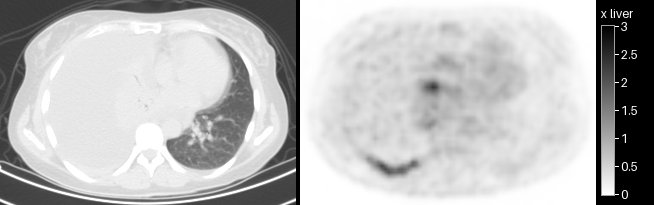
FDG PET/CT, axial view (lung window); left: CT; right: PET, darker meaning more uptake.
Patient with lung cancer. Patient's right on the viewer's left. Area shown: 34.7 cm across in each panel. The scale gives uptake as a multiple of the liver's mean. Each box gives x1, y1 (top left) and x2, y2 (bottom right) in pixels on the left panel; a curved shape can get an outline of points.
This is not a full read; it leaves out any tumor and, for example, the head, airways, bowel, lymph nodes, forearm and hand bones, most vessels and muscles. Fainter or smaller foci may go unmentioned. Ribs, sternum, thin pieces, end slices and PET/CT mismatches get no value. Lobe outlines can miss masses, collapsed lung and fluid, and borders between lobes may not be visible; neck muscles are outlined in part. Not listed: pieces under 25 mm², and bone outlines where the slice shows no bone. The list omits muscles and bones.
The slice passes through the chest.
Anatomy and uptake:
- Left lower lobe: x1=166 y1=103 x2=253 y2=170; mean uptake 0.4 times the liver's
- Left upper lobe: x1=216 y1=39 x2=253 y2=108; mean uptake 0.3 times the liver's
- Myocardium: outline 215,56 225,65 227,77 222,91 208,100 206,95 220,81 221,72 218,66 210,65 198,70 186,68 197,60
- Left atrium: x1=159 y1=84 x2=202 y2=109; mean uptake 0.8 times the liver's
- Right atrium: x1=151 y1=57 x2=175 y2=84; mean uptake 0.8 times the liver's
- Left ventricle: x1=182 y1=66 x2=220 y2=95; mean uptake 0.8 times the liver's
- Right ventricle: x1=170 y1=37 x2=215 y2=68; mean uptake 0.7 times the liver's
- Aorta: x1=162 y1=118 x2=180 y2=137; mean uptake 0.8 times the liver's
There is a focus of increased uptake in the chest, right of the midline (peak uptake 2.3 times the liver's mean), at x1=123 y1=81 x2=140 y2=94. A focus of increased uptake lies in the chest, right of the midline, next to a right rib, at x1=75 y1=161 x2=116 y2=174; peak uptake 2.1 times the liver's mean.